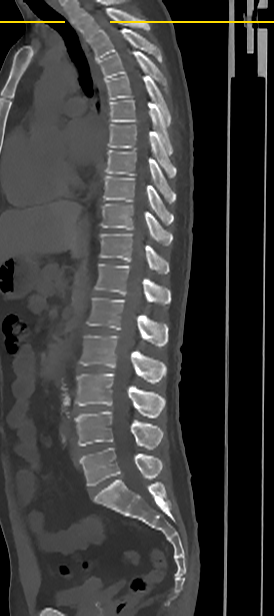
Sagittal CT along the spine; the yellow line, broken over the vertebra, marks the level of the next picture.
The slice is at T2.
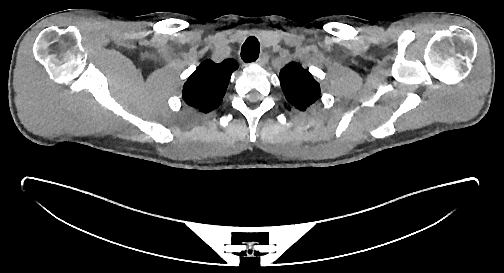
CT, axial slice, soft-tissue window.
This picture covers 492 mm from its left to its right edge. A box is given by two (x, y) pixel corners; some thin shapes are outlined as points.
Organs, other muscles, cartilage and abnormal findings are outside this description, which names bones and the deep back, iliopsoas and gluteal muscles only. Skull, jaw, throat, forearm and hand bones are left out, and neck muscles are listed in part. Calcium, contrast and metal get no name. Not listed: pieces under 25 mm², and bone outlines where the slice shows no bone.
The part of T1 is at (246, 65)-(263, 71). T2 vertebra at (235, 72)-(269, 94) and outline (270, 100) (274, 105) (258, 118) (255, 141) (250, 142) (249, 122) (240, 111) (232, 107) (232, 102) (238, 106) (245, 106) (247, 111) (255, 112) (263, 103) (268, 105). Part of T3 at (220, 114)-(232, 127) and (275, 114)-(286, 125) and (233, 100)-(243, 105). Left 1st rib: (309, 66)-(324, 78). The left 2nd rib is at (320, 93)-(333, 106) and (271, 75)-(278, 84). The right 1st rib is at (180, 64)-(194, 79). Right 2nd rib: (169, 97)-(179, 109). The left clavicle is at (319, 22)-(355, 38). The right clavicle is at (155, 17)-(192, 33). Left humerus at (424, 25)-(477, 84). Right humerus at (34, 26)-(85, 82). Left scapula at outline (402, 56) (410, 62) (423, 62) (432, 79) (432, 85) (421, 84) (414, 88) (420, 102) (395, 118) (391, 133) (373, 137) (369, 132) (384, 124) (404, 96) (400, 90) (385, 94) (377, 107) (368, 114) (358, 114) (351, 128) (339, 137) (336, 132) (345, 115) (371, 103) (387, 86) (394, 88) (398, 85) (393, 66) and (401, 31)-(414, 47). Right scapula at outline (89, 63) (105, 77) (111, 98) (127, 114) (162, 126) (171, 134) (171, 139) (161, 144) (101, 105) (89, 91) (72, 90) (69, 83). Left deep back muscles at (258, 117)-(285, 143). Right deep back muscles at (220, 115)-(247, 145).